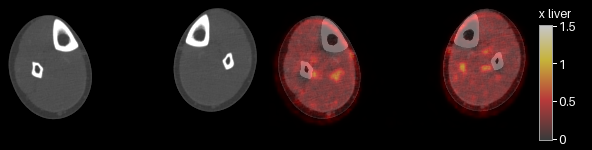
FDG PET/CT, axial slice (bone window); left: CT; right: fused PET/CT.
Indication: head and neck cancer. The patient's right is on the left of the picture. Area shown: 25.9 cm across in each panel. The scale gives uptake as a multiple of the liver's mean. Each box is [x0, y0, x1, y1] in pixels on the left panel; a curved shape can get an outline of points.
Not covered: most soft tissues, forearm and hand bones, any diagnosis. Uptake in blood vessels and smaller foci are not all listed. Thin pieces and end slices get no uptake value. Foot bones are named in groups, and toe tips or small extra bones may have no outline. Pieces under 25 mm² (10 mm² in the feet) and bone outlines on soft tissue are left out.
Lower legs.
Anatomy and uptake:
Left fibula: [222, 52, 234, 70]
Right fibula: [31, 61, 43, 78]
Left tibia: [185, 14, 210, 48]; mean uptake 0.1 times the liver's
Right tibia: [51, 19, 77, 53]; mean uptake 0.1 times the liver's